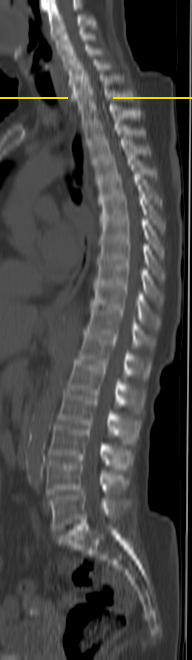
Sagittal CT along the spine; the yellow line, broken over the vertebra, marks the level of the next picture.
The line runs through the body of C7.
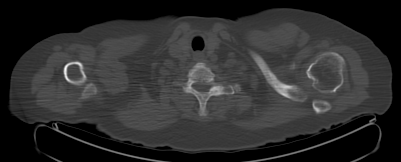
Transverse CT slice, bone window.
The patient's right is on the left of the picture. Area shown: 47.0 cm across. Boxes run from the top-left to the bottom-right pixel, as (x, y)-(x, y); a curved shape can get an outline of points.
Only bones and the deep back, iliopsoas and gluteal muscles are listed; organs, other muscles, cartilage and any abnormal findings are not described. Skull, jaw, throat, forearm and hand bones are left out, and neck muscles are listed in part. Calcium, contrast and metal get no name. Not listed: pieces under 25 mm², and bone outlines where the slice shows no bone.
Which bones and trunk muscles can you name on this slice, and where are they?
[{"structure": "part of C6", "location": "(193, 63)-(203, 69)"}, {"structure": "C7", "location": "outline (202, 66) (213, 73) (213, 79) (206, 83) (193, 82) (191, 87) (201, 93) (210, 89) (214, 92) (205, 102) (205, 114) (199, 113) (200, 103) (195, 95) (173, 83) (187, 82) (189, 72)"}, {"structure": "part of T1", "location": "(211, 85)-(233, 94)"}, {"structure": "left clavicle", "location": "outline (259, 60) (280, 82) (301, 88) (306, 93) (305, 98) (293, 99) (276, 90)"}, {"structure": "left humerus", "location": "(307, 53)-(343, 92)"}, {"structure": "right humerus", "location": "(64, 61)-(85, 85)"}, {"structure": "left scapula", "location": "(313, 99)-(329, 112)"}, {"structure": "right scapula", "location": "(82, 84)-(95, 97)"}, {"structure": "left paraspinal muscles", "location": "(208, 97)-(231, 116)"}, {"structure": "right paraspinal muscles", "location": "(171, 91)-(195, 112)"}]